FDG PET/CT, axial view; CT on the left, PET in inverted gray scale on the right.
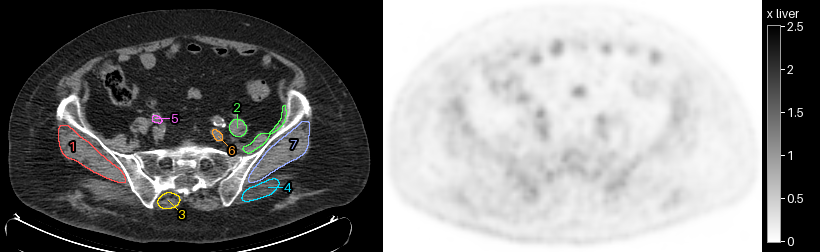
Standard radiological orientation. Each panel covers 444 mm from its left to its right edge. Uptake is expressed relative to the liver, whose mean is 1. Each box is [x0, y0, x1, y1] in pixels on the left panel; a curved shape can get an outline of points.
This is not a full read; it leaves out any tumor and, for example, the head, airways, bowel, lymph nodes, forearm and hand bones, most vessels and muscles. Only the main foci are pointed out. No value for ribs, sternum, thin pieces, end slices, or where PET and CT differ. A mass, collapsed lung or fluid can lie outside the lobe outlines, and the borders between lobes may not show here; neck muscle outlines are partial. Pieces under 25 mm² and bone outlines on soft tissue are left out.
Pelvis.
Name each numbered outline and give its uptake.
1: right gluteus medius, mean uptake 0.3 times the liver's
2: left psoas and iliacus, mean uptake 0.2 times the liver's
3: right deep back muscles, mean uptake 0.3 times the liver's
4: left gluteus maximus, mean uptake 0.3 times the liver's
5: right iliac artery
6: left iliac vein
7: left gluteus medius, mean uptake 0.3 times the liver's
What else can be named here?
Left iliac artery: [212, 117, 225, 127]
Right iliac vein: [153, 127, 161, 138]
Left deep back muscles: [190, 191, 216, 209]; mean uptake 0.3 times the liver's
Right gluteus maximus: [82, 179, 134, 205]; mean uptake 0.3 times the liver's
Right iliacus: [104, 136, 134, 152]; mean uptake 0.3 times the liver's
Right psoas: [131, 118, 149, 134]; mean uptake 0.3 times the liver's
Left ilium: outline 291,90 304,97 309,113 266,146 249,168 239,192 229,205 224,205 219,191 221,181 234,170 242,158 260,150 282,127 288,114 288,94; mean uptake 0.6 times the liver's
Right ilium: outline 71,95 77,97 82,121 107,146 118,153 137,155 140,170 153,181 158,192 150,208 132,190 120,164 96,139 65,119 57,117 57,108 61,101; mean uptake 0.6 times the liver's
Sacrum: [137, 146, 241, 194]; mean uptake 0.5 times the liver's